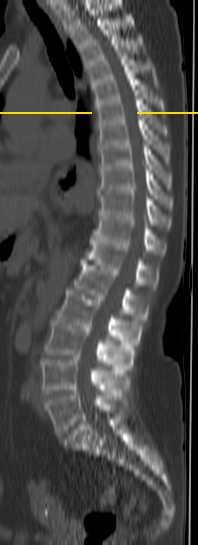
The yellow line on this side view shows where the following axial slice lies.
The slice is at T6.
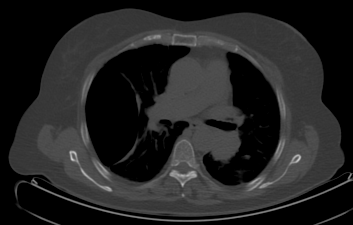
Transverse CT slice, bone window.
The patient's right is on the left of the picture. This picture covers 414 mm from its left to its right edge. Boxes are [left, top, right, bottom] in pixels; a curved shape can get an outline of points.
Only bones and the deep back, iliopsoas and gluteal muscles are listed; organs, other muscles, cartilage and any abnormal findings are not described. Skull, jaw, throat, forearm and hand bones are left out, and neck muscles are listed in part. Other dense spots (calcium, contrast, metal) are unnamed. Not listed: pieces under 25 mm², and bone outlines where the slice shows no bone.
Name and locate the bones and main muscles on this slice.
Structures:
T6 vertebra: [172, 140, 195, 167] and [169, 171, 196, 185]
Left 3rd rib: [235, 48, 259, 66]
Left 4th rib: [277, 89, 284, 118]
Left 5th rib: [274, 139, 284, 161]
Left 6th rib: [246, 176, 263, 191]
Right 3rd rib: [123, 44, 132, 50]
Right 4th rib: [81, 74, 92, 101]
Right 5th rib: [81, 124, 88, 146]
Right 6th rib: [93, 160, 109, 180]
Right 7th rib: [144, 167, 169, 187]
Sternum: [171, 34, 197, 45]
Left scapula: [259, 154, 300, 187]
Right scapula: outline 71,150 76,152 80,166 85,173 97,183 108,186 111,189 110,191 100,187 82,173 78,164 71,160 69,156
Left deep back muscles: [186, 180, 211, 198]
Right deep back muscles: [156, 179, 178, 195]